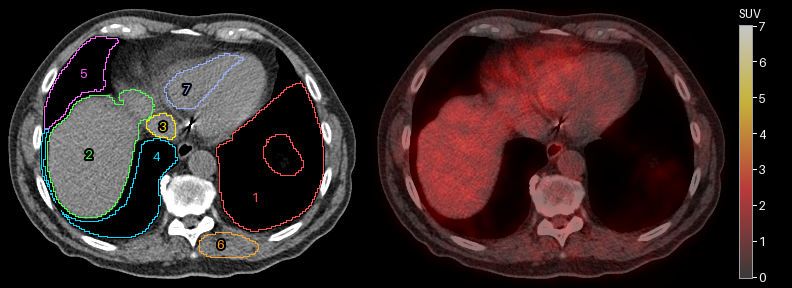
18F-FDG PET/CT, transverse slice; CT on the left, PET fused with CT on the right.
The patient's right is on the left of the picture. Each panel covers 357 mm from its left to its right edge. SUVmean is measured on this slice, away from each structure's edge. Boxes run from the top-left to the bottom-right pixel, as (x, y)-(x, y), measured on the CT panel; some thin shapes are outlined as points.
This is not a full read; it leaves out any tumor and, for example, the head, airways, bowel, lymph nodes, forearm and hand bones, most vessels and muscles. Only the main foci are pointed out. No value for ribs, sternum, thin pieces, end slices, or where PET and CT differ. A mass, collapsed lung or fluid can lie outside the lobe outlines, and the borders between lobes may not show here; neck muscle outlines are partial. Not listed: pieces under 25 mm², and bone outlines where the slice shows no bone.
Level of the lung bases and upper abdomen.
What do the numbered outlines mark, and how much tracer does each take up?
1: left lower lobe, SUVmean 0.2, well below the liver
2: liver, SUVmean 2.0
3: inferior vena cava, SUVmean 1.5, below the liver
4: right lower lobe, SUVmean 0.3, well below the liver
5: right middle lobe, SUVmean 0.2, well below the liver
6: left deep back muscles, SUVmean 0.9
7: right ventricle, SUVmean 1.7, similar to the liver
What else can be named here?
Left upper lobe: (273, 50)-(299, 97)
Myocardium: (196, 58)-(266, 137); SUVmean 1.0, below the liver
Left ventricle: (230, 67)-(257, 105)
Aorta: (187, 150)-(217, 177); SUVmean 1.1, below the liver
Right deep back muscles: (129, 237)-(188, 259); SUVmean 0.9
Vertebrae (parts of two levels): (182, 177)-(192, 179) and outline (167, 195) (178, 207) (197, 207) (198, 209) (204, 205) (207, 198) (212, 197) (209, 205) (200, 213) (187, 213) (179, 216) (167, 208) and (199, 217)-(211, 225) and (171, 220)-(182, 226) and outline (209, 223) (212, 223) (211, 228) (199, 234) (195, 238) (194, 245) (182, 234) (169, 233) (169, 227) (191, 230)
Right ribs: (42, 67)-(57, 91) and (33, 126)-(40, 146) and (36, 175)-(51, 206) and (81, 235)-(114, 249)
Left ribs: (306, 75)-(320, 99) and (321, 121)-(329, 142) and (321, 167)-(331, 194) and (270, 223)-(300, 239)